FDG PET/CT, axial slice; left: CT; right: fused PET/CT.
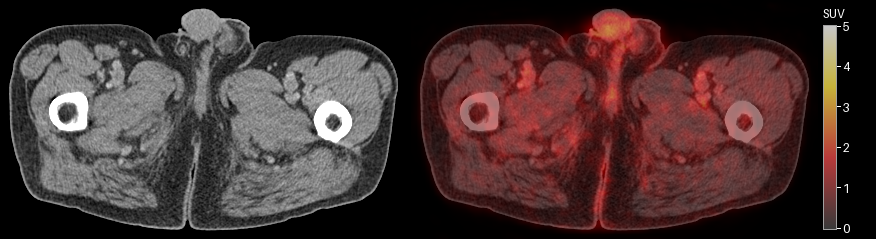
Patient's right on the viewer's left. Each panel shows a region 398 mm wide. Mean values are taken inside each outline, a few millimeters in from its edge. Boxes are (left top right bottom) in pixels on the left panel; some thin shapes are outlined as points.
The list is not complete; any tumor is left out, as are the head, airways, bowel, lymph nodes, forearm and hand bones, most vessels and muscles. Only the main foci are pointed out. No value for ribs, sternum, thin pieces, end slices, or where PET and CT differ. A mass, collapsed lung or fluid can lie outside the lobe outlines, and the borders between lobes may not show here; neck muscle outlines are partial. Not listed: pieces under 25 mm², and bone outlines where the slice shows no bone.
Upper thighs.
[{"structure": "left gluteus maximus", "location": "(225 152 353 213)", "uptake": "SUVmean 0.6"}, {"structure": "right gluteus maximus", "location": "(42 143 153 205)", "uptake": "SUVmean 0.7"}, {"structure": "left femur", "location": "(314 100 351 141)", "uptake": "SUVmean 0.9"}, {"structure": "right femur", "location": "(49 91 87 130)", "uptake": "SUVmean 1.0"}]